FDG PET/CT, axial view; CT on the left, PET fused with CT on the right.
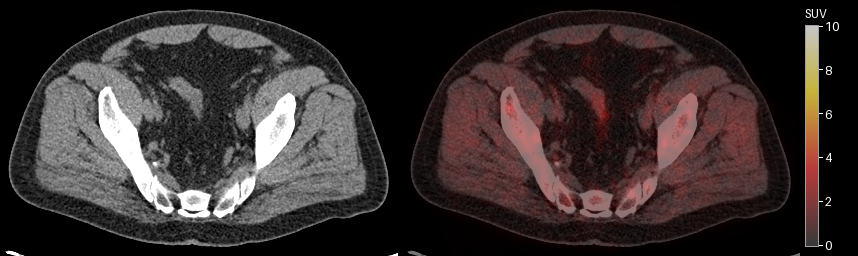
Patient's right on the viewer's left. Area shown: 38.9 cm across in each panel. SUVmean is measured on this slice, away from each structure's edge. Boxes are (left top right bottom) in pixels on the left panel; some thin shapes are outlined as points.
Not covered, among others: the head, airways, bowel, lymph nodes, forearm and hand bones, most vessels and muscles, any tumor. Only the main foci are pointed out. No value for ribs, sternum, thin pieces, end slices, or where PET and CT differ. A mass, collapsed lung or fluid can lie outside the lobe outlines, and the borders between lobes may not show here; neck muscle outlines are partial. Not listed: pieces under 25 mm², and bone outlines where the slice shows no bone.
Pelvic level.
| Structure | Location | Uptake |
|---|---|---|
| left external iliac artery | (242 92 251 108) | - |
| right external iliac artery | (147 86 162 117) | - |
| left external iliac vein | (236 104 249 128) | - |
| right iliac vein | (144 100 159 119) | - |
| left gluteus maximus | (238 175 360 222) | mean SUV 0.8 |
| right gluteus maximus | (36 161 152 220) | mean SUV 0.9 |
| left gluteus medius | (269 98 356 180) | mean SUV 1.2 |
| right gluteus medius | (41 92 122 174) | mean SUV 1.2 |
| left gluteus minimus | outline 313,95 320,97 316,128 299,150 286,156 284,151 297,133 307,101 | mean SUV 1.1 |
| right gluteus minimus | outline 78,89 88,94 95,125 111,143 114,153 96,147 79,127 73,103 73,94 | mean SUV 1.1 |
| left iliopsoas muscle | (252 69 317 119) | mean SUV 1.0 |
| right iliopsoas muscle | (87 66 142 120) | mean SUV 1.0 |
| left iliac bone | (256 94 296 167) and (240 178 254 202) | mean SUV 1.6 |
| right iliac bone | (98 88 151 194) | mean SUV 1.7 |
| sacrum | (178 191 209 216) and (213 185 239 216) and (152 178 172 211) | mean SUV 1.2 |